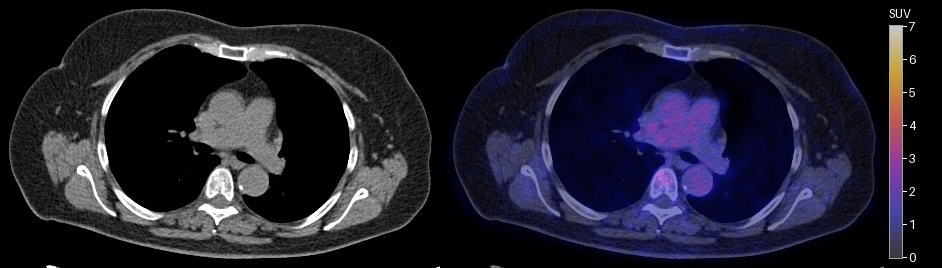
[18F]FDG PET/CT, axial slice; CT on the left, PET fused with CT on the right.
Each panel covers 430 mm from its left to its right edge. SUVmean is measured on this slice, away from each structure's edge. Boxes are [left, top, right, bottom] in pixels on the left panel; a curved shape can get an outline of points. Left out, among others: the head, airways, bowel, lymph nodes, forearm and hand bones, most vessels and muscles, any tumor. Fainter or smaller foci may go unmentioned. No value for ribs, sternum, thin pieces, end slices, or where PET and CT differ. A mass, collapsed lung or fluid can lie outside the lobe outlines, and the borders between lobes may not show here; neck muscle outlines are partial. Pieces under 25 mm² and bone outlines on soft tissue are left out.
Chest.
Structures:
- Lower lobe of the left lung: [244, 175, 334, 221]; mean SUV 0.7
- Lower lobe of the right lung: [112, 154, 219, 210]; mean SUV 0.6
- Upper lobe of the left lung: [250, 58, 348, 184]; mean SUV 0.4
- Upper lobe of the right lung: [106, 46, 245, 167]; mean SUV 0.5
- Aorta: [209, 91, 242, 122] and [238, 165, 268, 196]; mean SUV 1.8
- Pulmonary artery: [201, 97, 282, 171]; mean SUV 1.8
- Left paraspinal muscles: [221, 217, 254, 234]; mean SUV 1.0
- Right paraspinal muscles: [181, 212, 212, 231]; mean SUV 0.9
- Left scapula: [325, 188, 367, 229]
- Right scapula: [77, 165, 114, 214]
- Sternum: [216, 44, 250, 60]
- Vertebra: [206, 168, 232, 201] and [200, 205, 237, 222]; mean SUV 1.9
- Right ribs: [101, 82, 122, 116] and [98, 145, 108, 170] and outline 115,189 122,192 136,205 162,216 155,219 139,216 119,199
- Left ribs: [344, 105, 354, 130] and [347, 148, 356, 171] and outline 337,194 339,196 336,201 319,218 303,227 295,228 302,225 307,217 328,202 333,195